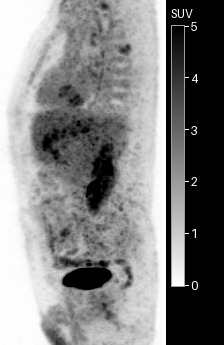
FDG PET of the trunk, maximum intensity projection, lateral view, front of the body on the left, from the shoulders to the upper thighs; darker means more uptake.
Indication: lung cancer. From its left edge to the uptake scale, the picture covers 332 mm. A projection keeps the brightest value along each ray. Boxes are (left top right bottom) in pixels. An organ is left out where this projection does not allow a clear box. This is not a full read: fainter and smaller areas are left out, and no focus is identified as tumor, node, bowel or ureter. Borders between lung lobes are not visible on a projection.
Heart (34 65 97 113): peak SUV 4.8 in this picture. Liver (22 102 127 195): projected value about SUV 3.1. Urinary bladder (59 260 112 291): peak over SUV 5, where the scale ends. Kidney region (82 146 118 219): peak over SUV 5, where the scale ends.
There is a focus of increased uptake at the level of the abdomen (peak over SUV 5, where the scale ends), at (47 145 61 158). Focal uptake at the level of the lower neck or upper chest, at (100 2 108 9): peak SUV 4.4 in this picture. A focus of increased uptake lies at the level of the chest, at (119 44 130 53); peak SUV 4.3 in this picture.
Further increased uptake at (68 260 80 267), (60 229 69 236) and (85 259 92 266) (brightest of these: peak over SUV 5, where the scale ends) lies outside the named organs, though on this projection it may overlap them.